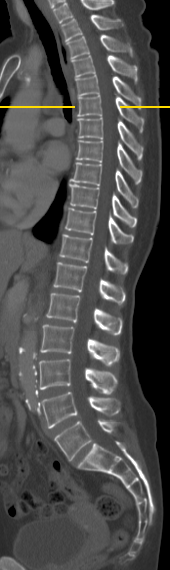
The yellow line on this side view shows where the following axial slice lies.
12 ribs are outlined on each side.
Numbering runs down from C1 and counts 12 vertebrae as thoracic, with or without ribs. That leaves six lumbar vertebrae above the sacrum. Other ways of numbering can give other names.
The line crosses the T6 vertebral body.
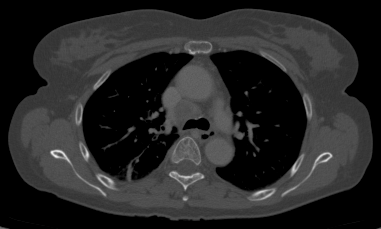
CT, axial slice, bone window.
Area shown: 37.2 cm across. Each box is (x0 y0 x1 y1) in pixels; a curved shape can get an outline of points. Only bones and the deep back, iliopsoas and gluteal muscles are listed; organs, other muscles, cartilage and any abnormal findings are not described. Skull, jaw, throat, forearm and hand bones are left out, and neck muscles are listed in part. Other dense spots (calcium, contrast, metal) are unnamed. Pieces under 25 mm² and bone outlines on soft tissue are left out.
The T6 vertebra is at (172 136 200 164) and (169 172 203 189). The left 3rd rib is at (259 51 285 70). The left 4th rib is at (303 93 311 118). Left 5th rib: (290 155 303 177). Left 6th rib at (247 188 275 200). Right 3rd rib at (93 70 109 89). The right 4th rib is at (75 104 81 124). Right 5th rib: (79 142 88 160). Right 6th rib at (96 175 117 189). Sternum at (186 41 211 53). Left scapula at (282 152 332 195). Right scapula at (50 149 105 194). The left deep back muscles are at (190 182 221 201). The right deep back muscles are at (152 179 180 198).